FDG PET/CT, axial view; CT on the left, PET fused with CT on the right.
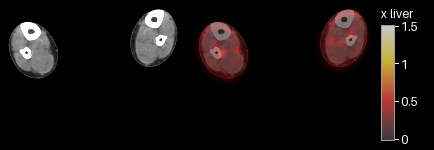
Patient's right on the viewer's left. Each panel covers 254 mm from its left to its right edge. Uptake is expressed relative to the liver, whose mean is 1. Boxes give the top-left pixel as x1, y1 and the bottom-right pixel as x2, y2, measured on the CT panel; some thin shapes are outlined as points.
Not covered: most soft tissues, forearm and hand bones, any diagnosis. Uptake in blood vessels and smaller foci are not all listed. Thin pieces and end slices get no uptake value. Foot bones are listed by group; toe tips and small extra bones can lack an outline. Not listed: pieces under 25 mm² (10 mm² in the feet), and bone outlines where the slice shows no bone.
The slice passes through the lower legs.
Left fibula at x1=156 y1=35 x2=166 y2=45. Right fibula: x1=20 y1=47 x2=30 y2=58. Left tibia, x1=145 y1=9 x2=163 y2=27, mean uptake 0.1 times the liver's. Right tibia x1=20 y1=22 x2=40 y2=40: mean uptake 0.1 times the liver's.